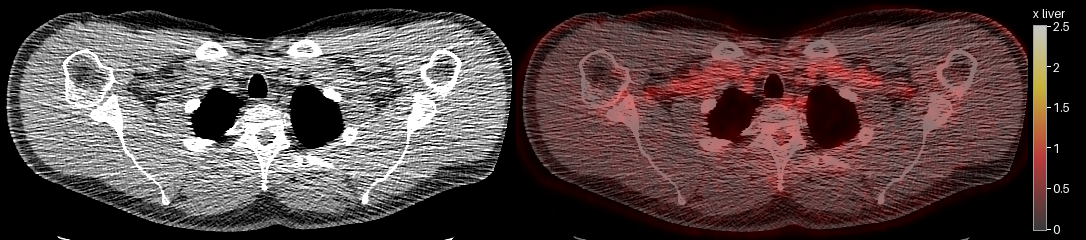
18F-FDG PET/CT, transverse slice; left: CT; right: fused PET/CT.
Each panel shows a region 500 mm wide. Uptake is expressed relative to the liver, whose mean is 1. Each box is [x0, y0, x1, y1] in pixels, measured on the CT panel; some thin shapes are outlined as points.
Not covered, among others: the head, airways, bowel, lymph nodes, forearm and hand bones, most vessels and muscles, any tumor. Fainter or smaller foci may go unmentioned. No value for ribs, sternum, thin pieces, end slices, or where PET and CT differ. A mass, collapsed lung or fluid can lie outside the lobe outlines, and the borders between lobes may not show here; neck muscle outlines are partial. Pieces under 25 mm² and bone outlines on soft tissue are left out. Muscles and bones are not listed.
Level of the thoracic inlet.
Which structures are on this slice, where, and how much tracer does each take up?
Left upper lobe, [293, 90, 340, 144], mean uptake 0.2 times the liver's. The right upper lobe is at [198, 92, 238, 132], mean uptake 0.2 times the liver's.